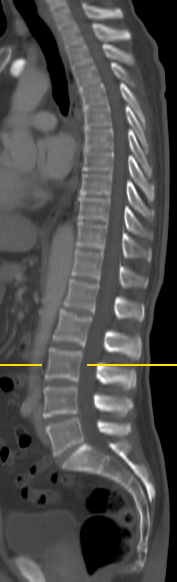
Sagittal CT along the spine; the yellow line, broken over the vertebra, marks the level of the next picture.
Level: L3.
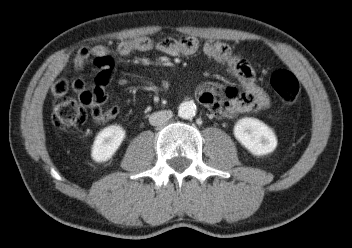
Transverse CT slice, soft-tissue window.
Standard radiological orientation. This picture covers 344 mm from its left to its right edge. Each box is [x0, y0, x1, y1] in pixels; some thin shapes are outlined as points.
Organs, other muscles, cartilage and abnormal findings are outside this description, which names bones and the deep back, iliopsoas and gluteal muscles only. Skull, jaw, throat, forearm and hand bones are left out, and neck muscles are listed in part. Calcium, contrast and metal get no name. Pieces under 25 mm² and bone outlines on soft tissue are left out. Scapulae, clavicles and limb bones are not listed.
The L3 vertebra is at outline 171,123 184,123 195,128 201,137 201,161 229,176 208,175 200,179 188,173 179,185 175,173 166,175 158,185 149,175 131,178 156,165 159,159 157,139 160,131. The right 12th rib is at [52, 169, 59, 178]. The left deep back muscles are at [185, 179, 258, 221]. Right deep back muscles at [97, 182, 176, 222]. Left psoas: [203, 128, 236, 167]. Right psoas: [122, 133, 153, 170].